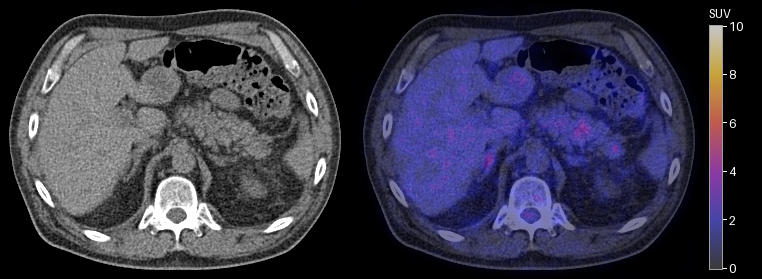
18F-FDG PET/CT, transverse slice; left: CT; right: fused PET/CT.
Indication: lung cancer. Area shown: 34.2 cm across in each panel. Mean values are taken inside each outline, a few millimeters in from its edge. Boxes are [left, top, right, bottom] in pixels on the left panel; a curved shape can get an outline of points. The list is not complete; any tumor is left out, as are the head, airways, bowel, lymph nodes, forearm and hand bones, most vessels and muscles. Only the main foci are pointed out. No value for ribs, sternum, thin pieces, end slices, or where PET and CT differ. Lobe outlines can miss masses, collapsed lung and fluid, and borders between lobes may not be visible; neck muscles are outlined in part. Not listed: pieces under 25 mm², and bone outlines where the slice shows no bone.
Abdominal level.
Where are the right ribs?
At [43, 70, 56, 91] and [29, 112, 38, 135] and [36, 180, 52, 205] and [139, 207, 154, 228] and [83, 230, 107, 240].
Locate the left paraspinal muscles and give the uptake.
At [183, 232, 256, 256]; mean SUV 0.8.
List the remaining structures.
Right adrenal: [126, 147, 147, 179]
IVC: [134, 133, 156, 146]
Portal or splenic vein: [117, 107, 133, 122]
Aorta: [171, 149, 195, 172]; mean SUV 1.6, below the liver
Pancreas: [176, 101, 270, 157]; mean SUV 2.2, above the liver
Right paraspinal muscles: [116, 232, 172, 254]; mean SUV 0.9
Left ribs: [307, 92, 316, 112] and [316, 158, 326, 182] and [198, 204, 221, 229] and [265, 217, 292, 231]
Vertebra: [151, 176, 201, 240]; mean SUV 1.8
Left kidney: [240, 172, 266, 197]
Stomach with its contents: [142, 66, 179, 102]; mean SUV 2.2, above the liver
Left adrenal: [208, 152, 232, 165]
Liver: [39, 36, 169, 214]; mean SUV 1.9
Spleen: [285, 132, 312, 175] and [300, 120, 306, 129]; mean SUV 1.6, below the liver